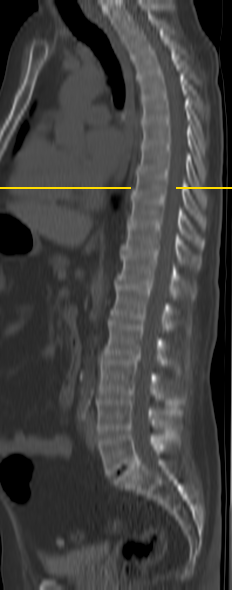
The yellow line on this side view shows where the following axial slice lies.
The line crosses the T9 vertebral body.
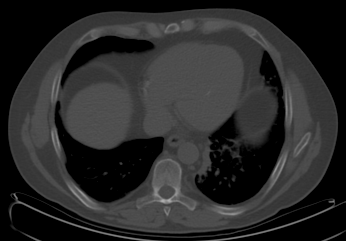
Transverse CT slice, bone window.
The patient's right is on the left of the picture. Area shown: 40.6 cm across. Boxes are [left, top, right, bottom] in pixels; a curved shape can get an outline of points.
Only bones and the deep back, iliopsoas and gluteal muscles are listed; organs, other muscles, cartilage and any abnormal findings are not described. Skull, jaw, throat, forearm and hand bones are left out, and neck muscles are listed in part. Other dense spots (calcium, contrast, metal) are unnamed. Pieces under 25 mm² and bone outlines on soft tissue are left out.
Part of T8: [164, 206, 169, 214]. The T9 vertebra is at [137, 159, 195, 209]. The left 7th rib is at [285, 86, 291, 125]. Left 8th rib at outline 283,154 286,154 286,157 282,168 276,180 267,191 271,181 270,178. The left 9th rib is at [210, 205, 242, 214]. Right 6th rib at [80, 37, 86, 41]. Right 7th rib: [52, 73, 59, 102]. The right 8th rib is at [52, 128, 60, 156]. Right 9th rib: outline 68,184 75,186 83,195 102,209 94,209 86,205 70,189. Sternum: [164, 23, 179, 33]. Left scapula: [294, 133, 309, 155]. Left deep back muscles: [171, 205, 212, 223]. The right deep back muscles are at [125, 204, 162, 223].